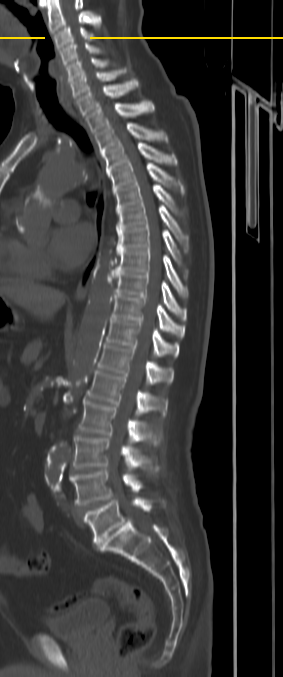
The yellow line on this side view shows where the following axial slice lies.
The slice is at C3.
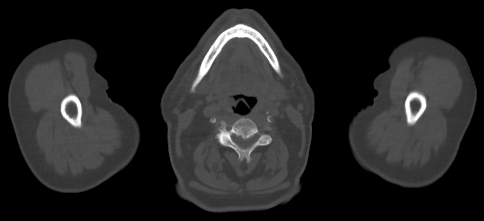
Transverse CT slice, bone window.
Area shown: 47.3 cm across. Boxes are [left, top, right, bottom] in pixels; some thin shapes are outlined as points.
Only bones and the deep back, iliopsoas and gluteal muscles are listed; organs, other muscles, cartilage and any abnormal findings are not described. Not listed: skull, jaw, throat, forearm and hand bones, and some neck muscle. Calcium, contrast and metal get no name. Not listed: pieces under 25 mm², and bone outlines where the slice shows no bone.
On this slice:
- C3 vertebra: [218, 119, 271, 161]
- Left humerus: [405, 90, 426, 125]
- Right humerus: [60, 93, 81, 127]